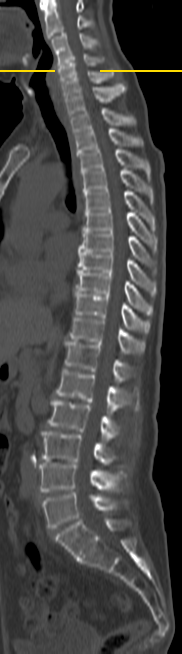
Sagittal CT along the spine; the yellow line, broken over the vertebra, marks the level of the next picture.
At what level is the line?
The line runs through the body of C5.
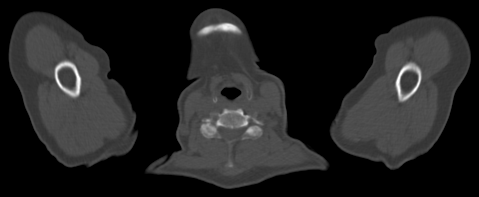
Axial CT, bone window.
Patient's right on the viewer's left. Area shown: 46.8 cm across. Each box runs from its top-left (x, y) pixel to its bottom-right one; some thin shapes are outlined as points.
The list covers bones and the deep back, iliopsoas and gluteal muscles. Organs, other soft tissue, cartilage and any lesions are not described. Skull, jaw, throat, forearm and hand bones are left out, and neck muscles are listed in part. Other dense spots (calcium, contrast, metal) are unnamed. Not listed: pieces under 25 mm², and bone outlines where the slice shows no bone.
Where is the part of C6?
At (247, 125) to (261, 135).
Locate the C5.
At (200, 110) to (262, 138) and (242, 131) to (261, 139).
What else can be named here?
Right humerus: (54, 59) to (81, 98)
Right paraspinal muscles (part): (203, 147) to (221, 161)
Left paraspinal muscles (part): (237, 143) to (261, 164)
Left humerus: (395, 61) to (421, 102)